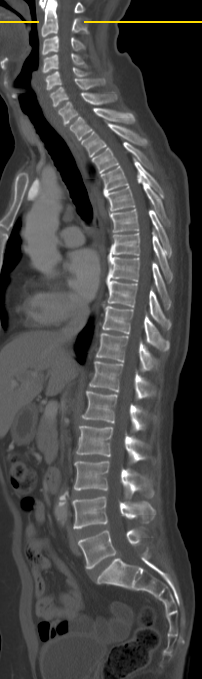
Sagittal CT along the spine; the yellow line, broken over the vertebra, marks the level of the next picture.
The line crosses the C2 vertebral body.
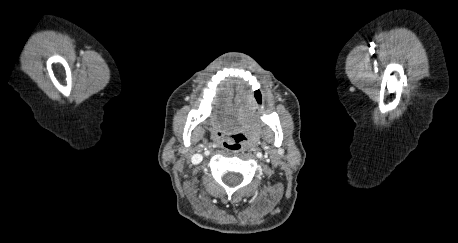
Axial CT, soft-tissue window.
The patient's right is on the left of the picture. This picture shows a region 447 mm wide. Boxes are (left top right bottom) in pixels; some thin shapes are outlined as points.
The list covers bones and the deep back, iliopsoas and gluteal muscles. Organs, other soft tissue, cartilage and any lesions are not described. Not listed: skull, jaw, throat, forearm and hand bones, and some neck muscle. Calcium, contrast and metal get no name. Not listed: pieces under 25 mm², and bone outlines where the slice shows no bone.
C2: (211 155 256 184) and (224 185 241 198). The left humerus is at (380 63 404 112). The right humerus is at (47 55 71 95).